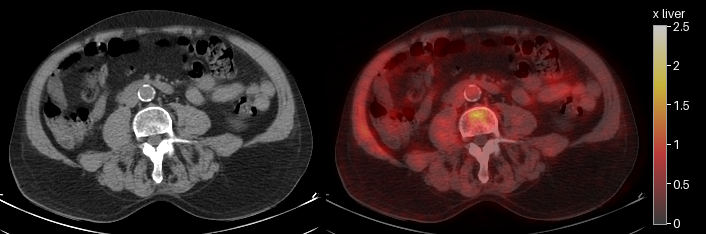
PET/CT with FDG, axial view; left: CT; right: fused PET/CT.
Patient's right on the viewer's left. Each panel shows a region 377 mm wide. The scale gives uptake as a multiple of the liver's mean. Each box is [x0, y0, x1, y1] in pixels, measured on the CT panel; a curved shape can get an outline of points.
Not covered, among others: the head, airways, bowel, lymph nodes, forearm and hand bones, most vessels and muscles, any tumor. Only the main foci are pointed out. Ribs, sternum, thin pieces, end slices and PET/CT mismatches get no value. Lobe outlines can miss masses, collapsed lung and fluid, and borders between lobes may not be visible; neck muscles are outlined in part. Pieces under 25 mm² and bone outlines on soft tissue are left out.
Abdomen.
[{"structure": "aorta", "location": "[138, 84, 155, 100]", "uptake": "mean uptake 0.8 times the liver's"}, {"structure": "inferior vena cava", "location": "[125, 95, 137, 105]"}, {"structure": "left deep back muscles", "location": "[165, 146, 215, 191]", "uptake": "mean uptake 0.3 times the liver's"}, {"structure": "right deep back muscles", "location": "[100, 157, 151, 194]", "uptake": "mean uptake 0.4 times the liver's"}, {"structure": "left psoas", "location": "[175, 105, 208, 136]", "uptake": "mean uptake 0.5 times the liver's"}, {"structure": "right psoas", "location": "[103, 108, 129, 147]", "uptake": "mean uptake 0.7 times the liver's"}, {"structure": "vertebra", "location": "[133, 107, 187, 142] and outline 162,142 165,142 170,150 162,155 161,179 157,182 152,176 154,163 143,150 147,145 156,152", "uptake": "mean uptake 1.0 times the liver's"}]